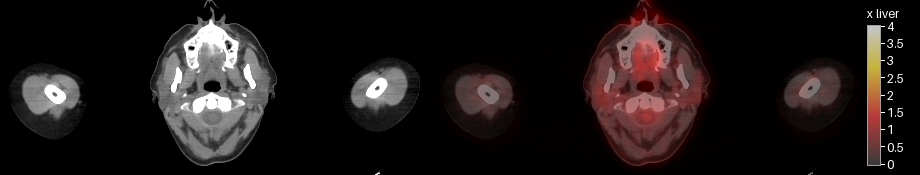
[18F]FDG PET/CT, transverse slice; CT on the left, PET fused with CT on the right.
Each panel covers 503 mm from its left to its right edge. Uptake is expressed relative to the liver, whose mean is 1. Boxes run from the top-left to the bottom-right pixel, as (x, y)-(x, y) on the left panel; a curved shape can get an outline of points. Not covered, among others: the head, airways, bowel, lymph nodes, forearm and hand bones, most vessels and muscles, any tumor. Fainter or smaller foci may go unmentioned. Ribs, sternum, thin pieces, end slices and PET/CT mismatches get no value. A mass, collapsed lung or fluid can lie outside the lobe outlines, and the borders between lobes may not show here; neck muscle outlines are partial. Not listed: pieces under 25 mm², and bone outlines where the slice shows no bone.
Level of the upper cervical spine.
Structures:
- Left humerus: (367, 78)-(386, 97); mean uptake 0.1 times the liver's
- Right humerus: (45, 84)-(64, 103); mean uptake 0.1 times the liver's
- Cervical vertebrae (parts of two levels): (193, 93)-(230, 112) and (207, 98)-(215, 108) and (236, 100)-(243, 106) and (181, 104)-(187, 109)
A focus of increased uptake lies at the level of the upper neck, over 4 cm in front of the spine, at (217, 52)-(224, 65); peak uptake 1.5 times the liver's mean.